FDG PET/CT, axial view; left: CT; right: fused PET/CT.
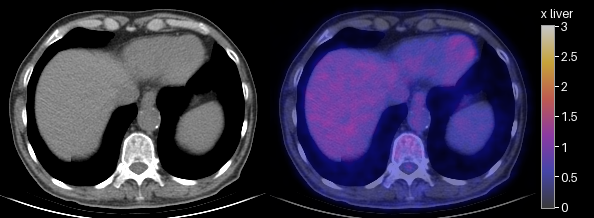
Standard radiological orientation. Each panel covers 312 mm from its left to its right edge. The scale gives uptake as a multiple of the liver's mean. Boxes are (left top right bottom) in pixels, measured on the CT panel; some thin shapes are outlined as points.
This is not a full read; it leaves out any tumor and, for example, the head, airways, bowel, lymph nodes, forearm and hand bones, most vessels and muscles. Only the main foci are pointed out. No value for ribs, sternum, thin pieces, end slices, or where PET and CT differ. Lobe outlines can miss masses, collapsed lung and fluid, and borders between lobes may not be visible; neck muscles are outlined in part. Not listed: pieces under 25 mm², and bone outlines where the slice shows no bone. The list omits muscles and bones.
Lower chest and upper abdomen.
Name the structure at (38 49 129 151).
Liver, mean uptake on this slice 0.9 times the whole liver's mean.
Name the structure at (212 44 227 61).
Left upper lobe.
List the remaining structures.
Spleen: (181 103 216 148)
Right lower lobe: outline 44,52 53,53 44,63 35,81 33,118 39,137 57,158 69,162 85,161 92,157 103,142 113,113 118,108 131,104 137,110 122,134 114,169 101,182 81,185 63,182 45,169 31,146 27,134 27,86 36,63; mean uptake 0.4 times the liver's
Left ventricle: (180 41 198 64)
Right middle lobe: (45 29 112 52)
Myocardium: (169 36 205 81)
Inferior vena cava: (113 84 138 105); mean uptake 0.8 times the liver's
Left lower lobe: (157 58 243 178); mean uptake 0.3 times the liver's
Aorta: (138 106 160 130); mean uptake 0.8 times the liver's
Right ventricle: (130 36 182 73); mean uptake 0.7 times the liver's